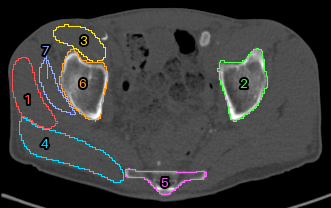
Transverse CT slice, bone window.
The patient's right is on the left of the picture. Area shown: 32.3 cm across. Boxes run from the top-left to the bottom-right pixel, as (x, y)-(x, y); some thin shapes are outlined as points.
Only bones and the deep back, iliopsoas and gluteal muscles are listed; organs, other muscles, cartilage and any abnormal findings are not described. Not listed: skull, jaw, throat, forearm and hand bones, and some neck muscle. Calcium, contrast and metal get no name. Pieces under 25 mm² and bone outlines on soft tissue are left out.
Pelvic level.
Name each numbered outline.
1: right gluteus medius
2: left ilium and acetabulum
3: right iliopsoas
4: right gluteus maximus
5: sacrum
6: right ilium and acetabulum
7: right gluteus minimus
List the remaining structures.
Left gluteus maximus: (210, 120)-(312, 179)
Left gluteus medius: (252, 52)-(312, 131)
Left gluteus minimus: (257, 52)-(288, 116)
Left iliopsoas: (220, 26)-(274, 57)